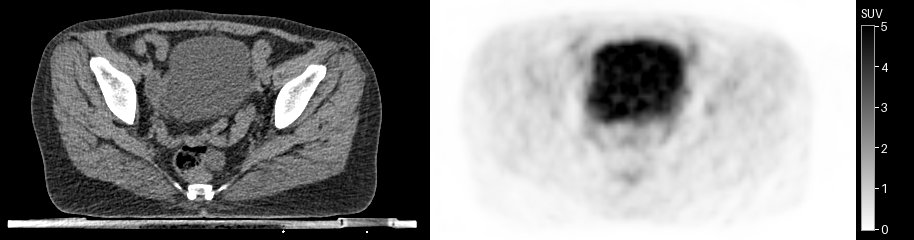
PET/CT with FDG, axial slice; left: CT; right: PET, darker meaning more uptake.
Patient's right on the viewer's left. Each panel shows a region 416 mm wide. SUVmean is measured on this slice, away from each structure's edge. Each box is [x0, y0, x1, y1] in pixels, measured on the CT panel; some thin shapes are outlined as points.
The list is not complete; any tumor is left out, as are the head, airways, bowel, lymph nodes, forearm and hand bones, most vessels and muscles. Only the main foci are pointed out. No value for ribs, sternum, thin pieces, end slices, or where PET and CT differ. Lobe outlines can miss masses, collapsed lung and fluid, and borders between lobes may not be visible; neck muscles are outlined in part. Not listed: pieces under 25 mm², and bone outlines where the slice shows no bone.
Pelvic level.
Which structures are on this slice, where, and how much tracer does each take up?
Anatomy and uptake:
- Bladder: [171, 37, 247, 78] and [167, 101, 226, 112]; peak above the display maximum of SUV 5
- Left external iliac vein: [259, 69, 271, 84]
- Right external iliac vein: [142, 64, 151, 77]
- Left gluteus maximus: outline 347,121 352,125 351,141 342,163 334,171 258,197 241,198 230,194 233,184 242,176 289,153 326,141; mean SUV 0.5
- Right gluteus maximus: outline 58,109 96,141 146,162 169,182 171,195 156,198 139,194 79,168 59,132; mean SUV 0.5
- Left gluteus medius: [296, 62, 360, 141]; mean SUV 0.7
- Right gluteus medius: outline 59,52 68,58 75,88 95,118 114,130 112,137 75,120 59,108 53,77 53,58; mean SUV 0.7
- Left gluteus minimus: outline 338,61 345,64 334,88 308,118 301,120 330,65; mean SUV 0.9
- Right gluteus minimus: outline 73,50 84,56 95,88 109,114 95,108 81,88 73,64; mean SUV 0.7
- Left iliopsoas muscle: [273, 44, 328, 84]; mean SUV 0.9
- Right iliopsoas muscle: [87, 35, 138, 78]; mean SUV 0.8
- Left iliac bone: [275, 65, 325, 128]; mean SUV 1.2
- Right iliac bone: [90, 58, 135, 123]; mean SUV 1.1
- Sacrum: [187, 184, 214, 198]
Increased uptake in or close to the bladder lies at [159, 42, 251, 120]; peak above the display maximum of SUV 5.